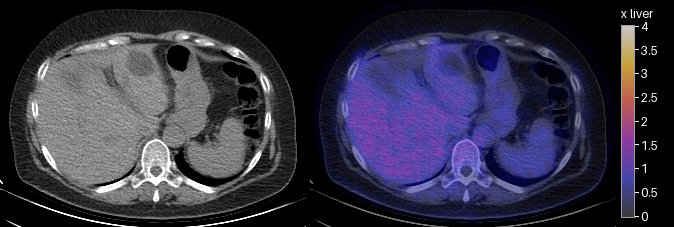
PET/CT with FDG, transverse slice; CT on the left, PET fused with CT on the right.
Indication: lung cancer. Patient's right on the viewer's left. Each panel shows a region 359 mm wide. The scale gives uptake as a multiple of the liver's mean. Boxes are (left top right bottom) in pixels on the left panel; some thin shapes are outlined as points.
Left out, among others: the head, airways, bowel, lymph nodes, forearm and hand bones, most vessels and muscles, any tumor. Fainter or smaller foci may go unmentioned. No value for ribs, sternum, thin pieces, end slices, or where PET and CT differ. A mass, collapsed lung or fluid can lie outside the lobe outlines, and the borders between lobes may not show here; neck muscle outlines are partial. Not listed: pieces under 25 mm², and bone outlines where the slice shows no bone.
Level of the lung bases and upper abdomen.
[{"structure": "gallbladder", "location": "(68 74 76 87)"}, {"structure": "liver", "location": "(39 45 168 182)", "uptake": "mean uptake on this slice 1.0 times the whole liver's mean"}, {"structure": "lower lobe of the left lung", "location": "outline 180,151 182,159 194,172 215,179 232,178 216,185 205,185 188,177 176,162 176,156"}, {"structure": "spleen", "location": "(188 117 245 176)", "uptake": "about 0.7 x liver"}, {"structure": "stomach with its contents", "location": "(167 44 209 135)", "uptake": "about 0.6 x liver"}, {"structure": "aorta", "location": "(163 126 185 148)", "uptake": "about 0.9 x liver"}, {"structure": "left paraspinal muscles", "location": "(159 184 199 202)", "uptake": "about 0.4 x liver"}, {"structure": "right paraspinal muscles", "location": "(112 184 152 201)", "uptake": "about 0.6 x liver"}, {"structure": "vertebrae (parts of two levels)", "location": "(131 139 180 187) and (153 191 157 201)", "uptake": "about 1.0 x liver"}, {"structure": "right ribs", "location": "(38 62 47 79) and (32 102 37 118) and (42 147 58 171) and (97 179 126 191)"}, {"structure": "left ribs", "location": "(234 49 246 59) and (261 75 269 91) and (265 113 269 128) and (243 153 260 175) and (185 178 212 192)"}]